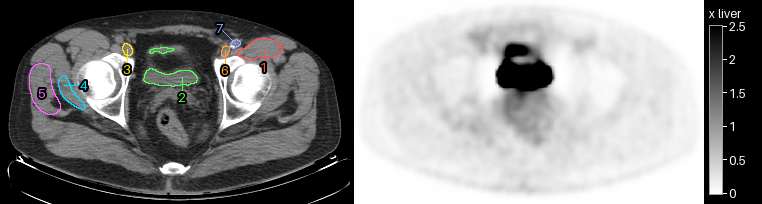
18F-FDG PET/CT, axial view; CT on the left, PET in inverted gray scale on the right.
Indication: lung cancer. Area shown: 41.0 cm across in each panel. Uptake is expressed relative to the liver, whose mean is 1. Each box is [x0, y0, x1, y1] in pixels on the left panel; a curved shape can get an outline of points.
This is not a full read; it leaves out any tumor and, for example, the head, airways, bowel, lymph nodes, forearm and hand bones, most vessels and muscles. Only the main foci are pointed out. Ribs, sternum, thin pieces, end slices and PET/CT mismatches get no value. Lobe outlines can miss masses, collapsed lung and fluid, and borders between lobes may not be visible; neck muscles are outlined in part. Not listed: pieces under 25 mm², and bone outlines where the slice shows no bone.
The slice passes through the pelvis.
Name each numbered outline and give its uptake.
1: left iliopsoas muscle, about 0.2 x liver
2: bladder, peak above the display maximum of 2.5 x liver
3: right external iliac or femoral vein
4: right gluteus minimus, about 0.4 x liver
5: right gluteus medius, about 0.3 x liver
6: left external iliac or femoral vein
7: left external iliac or femoral artery
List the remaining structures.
Right external iliac or femoral artery: [115, 36, 122, 43]
Left gluteus maximus: [195, 117, 313, 174]; about 0.2 x liver
Right gluteus maximus: [35, 115, 150, 173]; about 0.3 x liver
Left gluteus medius: [281, 76, 313, 122]
Left gluteus minimus: outline 288,67 293,70 288,89 278,106 268,112 266,107 278,87 284,70; about 0.2 x liver
Right iliopsoas muscle: [71, 30, 110, 54]; about 0.3 x liver
Left pelvic bone around the acetabulum: [216, 56, 259, 128]; about 0.2 x liver
Right pelvic bone around the acetabulum: [87, 54, 132, 126]; about 0.3 x liver
Coccyx or lowest sacrum: [161, 163, 188, 173]
Left femur: [232, 63, 269, 103]; about 0.1 x liver
Right femur: [78, 60, 115, 99]; about 0.2 x liver
Increased uptake in or close to the bladder lies at [142, 44, 198, 94]; peak above the display maximum of 2.5 x liver.